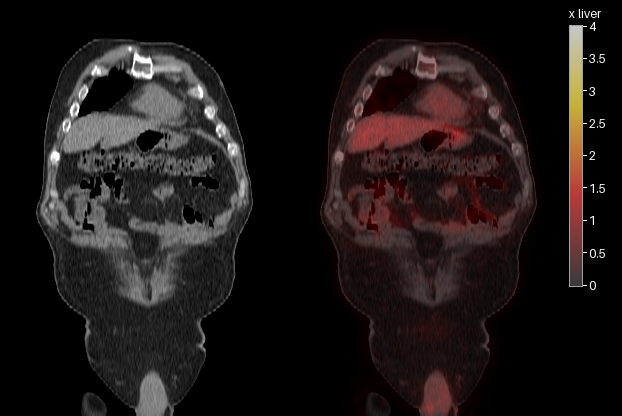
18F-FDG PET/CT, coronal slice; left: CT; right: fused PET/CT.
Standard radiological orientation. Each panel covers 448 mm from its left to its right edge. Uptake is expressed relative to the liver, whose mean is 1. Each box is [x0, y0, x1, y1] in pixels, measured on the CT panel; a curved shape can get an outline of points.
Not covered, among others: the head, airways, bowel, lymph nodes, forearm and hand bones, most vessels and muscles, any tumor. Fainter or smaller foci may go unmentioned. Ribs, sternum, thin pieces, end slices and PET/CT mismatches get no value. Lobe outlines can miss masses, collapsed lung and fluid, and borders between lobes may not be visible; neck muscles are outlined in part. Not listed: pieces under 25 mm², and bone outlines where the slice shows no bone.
The plane lies in the front part of the trunk.
[{"structure": "liver", "location": "[63, 116, 158, 152]", "uptake": "mean uptake on this slice 0.9 times the whole liver's mean"}, {"structure": "right middle lobe", "location": "[79, 81, 130, 115]", "uptake": "mean uptake 0.2 times the liver's"}, {"structure": "right upper lobe", "location": "[102, 72, 131, 83]"}, {"structure": "stomach", "location": "[135, 128, 186, 149]", "uptake": "mean uptake 0.5 times the liver's"}, {"structure": "right ventricle", "location": "[136, 84, 183, 118]", "uptake": "mean uptake 0.7 times the liver's"}, {"structure": "sternum", "location": "[132, 53, 153, 77]"}, {"structure": "right ribs", "location": "[79, 88, 85, 96] and [70, 103, 78, 115] and [63, 122, 69, 130] and [51, 150, 58, 159]"}, {"structure": "left ribs", "location": "[199, 88, 202, 96] and [207, 106, 214, 118] and [218, 125, 225, 133]"}]